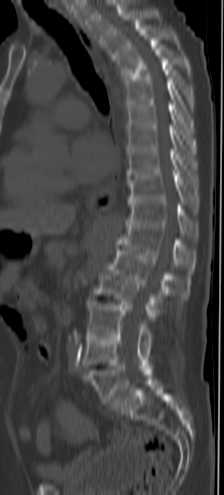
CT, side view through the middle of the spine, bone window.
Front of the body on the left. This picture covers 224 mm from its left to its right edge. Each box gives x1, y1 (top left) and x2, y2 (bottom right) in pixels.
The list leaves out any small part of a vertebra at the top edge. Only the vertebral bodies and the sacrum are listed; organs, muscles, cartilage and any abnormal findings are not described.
Vertebral levels from the top down:
- C7: x1=66 y1=0 x2=74 y2=9 (cut by the top edge)
- T1: x1=75 y1=5 x2=96 y2=24
- T2: x1=90 y1=20 x2=110 y2=39
- T3: x1=104 y1=34 x2=127 y2=54
- T4: x1=116 y1=49 x2=140 y2=69
- T5: x1=123 y1=65 x2=147 y2=79
- T6: x1=127 y1=80 x2=153 y2=104
- T7: x1=129 y1=105 x2=155 y2=124
- T8: x1=129 y1=125 x2=157 y2=149
- T9: x1=129 y1=155 x2=159 y2=174
- T10: x1=130 y1=175 x2=164 y2=199
- T11: x1=131 y1=200 x2=165 y2=224
- T12: x1=122 y1=230 x2=162 y2=254
- L1: x1=114 y1=250 x2=151 y2=281
- L2: x1=97 y1=275 x2=135 y2=306
- L3: x1=88 y1=305 x2=123 y2=334
- L4: x1=84 y1=335 x2=117 y2=364
- L5: x1=95 y1=370 x2=117 y2=399
- Sacrum and coccyx: x1=113 y1=380 x2=194 y2=484